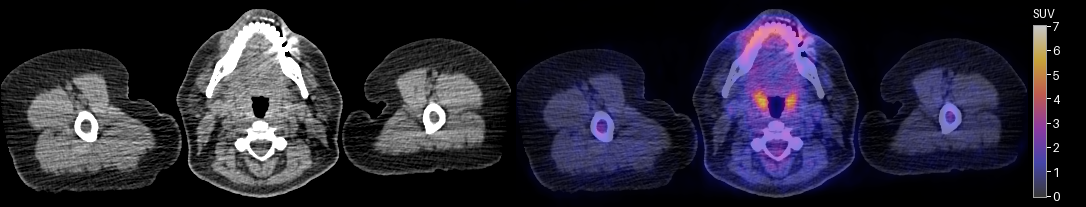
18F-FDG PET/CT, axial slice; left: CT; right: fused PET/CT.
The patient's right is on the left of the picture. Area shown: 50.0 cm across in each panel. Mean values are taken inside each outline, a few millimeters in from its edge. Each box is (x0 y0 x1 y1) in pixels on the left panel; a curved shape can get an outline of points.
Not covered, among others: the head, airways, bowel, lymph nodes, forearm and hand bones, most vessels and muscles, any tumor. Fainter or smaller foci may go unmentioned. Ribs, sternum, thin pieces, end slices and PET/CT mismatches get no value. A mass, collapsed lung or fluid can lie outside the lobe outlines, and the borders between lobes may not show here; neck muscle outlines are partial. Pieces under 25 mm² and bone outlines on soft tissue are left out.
Level of the upper cervical spine.
| Structure | Location | Uptake |
|---|---|---|
| left humerus | (423 103 444 133) | SUVmean about 1.6 |
| right humerus | (75 111 97 141) | SUVmean about 1.8 |
| cervical vertebrae (parts of two levels) | (252 121 267 129) and outline 248,129 257,135 263,135 269,129 276,129 273,130 273,139 283,138 285,146 282,149 274,146 270,156 260,159 266,156 274,140 257,137 248,141 248,146 256,156 247,148 241,151 235,146 235,141 238,138 247,140 | - |
Focal uptake at the level of the upper neck, right of the midline, in front of the spine, at (235 86 252 112): peak SUV 5.7 in this picture. There is a focus of increased uptake at the level of the upper neck, left of the midline, in front of the spine (peak SUV 5.4 in this picture), at (268 89 281 112). Increased uptake at the level of the upper neck, over 4 cm in front of the spine, near the midline covers (226 23 290 58) (peak SUV 4.2 in this picture).